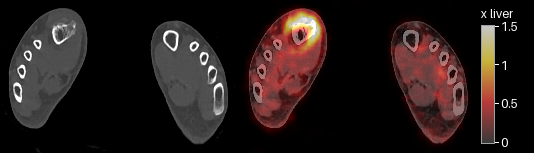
18F-FDG PET/CT, axial slice (bone window); left: CT; right: fused PET/CT.
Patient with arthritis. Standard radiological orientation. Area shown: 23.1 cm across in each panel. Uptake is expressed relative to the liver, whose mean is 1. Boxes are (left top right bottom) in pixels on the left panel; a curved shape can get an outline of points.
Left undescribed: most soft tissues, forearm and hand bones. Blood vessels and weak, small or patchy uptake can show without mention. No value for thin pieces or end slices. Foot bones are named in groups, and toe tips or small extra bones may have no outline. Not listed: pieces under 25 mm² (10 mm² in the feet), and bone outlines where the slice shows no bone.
Ankle or foot level.
On this slice:
Left metatarsal bones: outline 194,40 202,51 207,52 208,61 216,68 224,85 224,110 221,114 214,113 212,86 206,68 200,64 199,52 189,48 and (163 29 179 51); mean uptake 0.1 times the liver's
Right metatarsal bones: (13 49 32 104) and (51 20 75 44) and (33 38 41 50)
A focus of increased uptake lies at the edge of the right metatarsal bones, at (44 12 80 48); peak above 1.5 times the liver's mean, the top of the scale. A blood vessel, other physiologic uptake, inflammation or a lesion can look like this.